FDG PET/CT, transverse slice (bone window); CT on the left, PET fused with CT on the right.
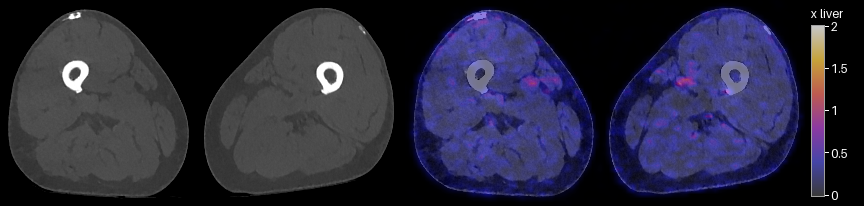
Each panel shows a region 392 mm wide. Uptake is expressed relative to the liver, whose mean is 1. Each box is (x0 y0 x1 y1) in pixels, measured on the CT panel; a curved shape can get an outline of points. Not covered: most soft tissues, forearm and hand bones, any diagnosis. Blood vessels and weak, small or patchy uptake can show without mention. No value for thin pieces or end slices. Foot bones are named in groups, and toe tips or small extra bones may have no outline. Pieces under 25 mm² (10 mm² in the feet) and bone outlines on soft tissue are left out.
The slice passes through the thighs.
| Structure | Location | Uptake |
|---|---|---|
| left femur | (316 60 344 94) | mean uptake 0.2 times the liver's |
| right femur | (61 58 88 93) | mean uptake 0.1 times the liver's |